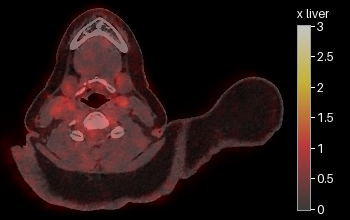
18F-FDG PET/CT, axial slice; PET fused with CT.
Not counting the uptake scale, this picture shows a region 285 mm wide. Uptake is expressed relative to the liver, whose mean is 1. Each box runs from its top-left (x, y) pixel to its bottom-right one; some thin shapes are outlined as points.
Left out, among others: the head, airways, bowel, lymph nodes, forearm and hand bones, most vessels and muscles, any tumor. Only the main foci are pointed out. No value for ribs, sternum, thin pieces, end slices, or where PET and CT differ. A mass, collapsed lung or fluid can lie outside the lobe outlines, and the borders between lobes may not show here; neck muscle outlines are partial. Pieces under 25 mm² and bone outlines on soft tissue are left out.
Level of the middle cervical spine.
| Structure | Location |
|---|---|
| cervical vertebrae (parts of two levels) | (85, 112) to (106, 129) and (110, 126) to (123, 137) and (70, 130) to (84, 139) |